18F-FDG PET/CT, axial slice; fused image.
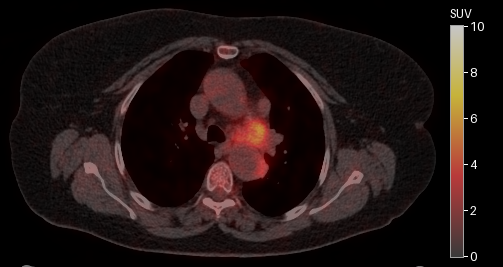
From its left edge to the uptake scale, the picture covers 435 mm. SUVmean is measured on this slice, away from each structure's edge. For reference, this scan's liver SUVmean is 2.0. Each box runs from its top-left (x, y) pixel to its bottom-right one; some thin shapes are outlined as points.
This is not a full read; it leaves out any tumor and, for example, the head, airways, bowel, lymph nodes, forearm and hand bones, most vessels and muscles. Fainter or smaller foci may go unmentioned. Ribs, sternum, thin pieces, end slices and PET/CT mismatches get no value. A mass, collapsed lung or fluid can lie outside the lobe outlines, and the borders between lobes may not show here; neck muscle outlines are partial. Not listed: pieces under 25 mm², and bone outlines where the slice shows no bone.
The slice passes through the chest.
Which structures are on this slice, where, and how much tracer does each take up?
[{"structure": "left lower lobe", "location": "(243, 171) to (314, 215)", "uptake": "SUVmean 0.3, well below the liver"}, {"structure": "left upper lobe", "location": "(243, 54) to (323, 181)", "uptake": "SUVmean 0.4, well below the liver"}, {"structure": "right upper lobe", "location": "(123, 51) to (212, 204)", "uptake": "SUVmean 0.3, well below the liver"}, {"structure": "aorta", "location": "(204, 70) to (245, 115) and (229, 144) to (266, 179)", "uptake": "SUVmean 1.4, below the liver"}, {"structure": "pulmonary artery", "location": "(246, 122) to (266, 146)", "uptake": "no mean, as the focus overlaps it"}, {"structure": "left deep back muscles", "location": "(223, 208) to (251, 229)", "uptake": "SUVmean 0.6"}, {"structure": "right deep back muscles", "location": "(184, 207) to (212, 224)", "uptake": "SUVmean 0.6"}, {"structure": "left scapula", "location": "(310, 171) to (362, 212)"}, {"structure": "right scapula", "location": "outline (86, 162) (95, 165) (105, 187) (132, 210) (133, 217) (121, 203) (104, 189) (96, 175) (85, 171) (84, 164)"}, {"structure": "sternum", "location": "(217, 45) to (238, 58)"}, {"structure": "vertebra", "location": "(207, 162) to (232, 192) and (203, 197) to (234, 213)", "uptake": "SUVmean 2.0"}, {"structure": "right ribs", "location": "(121, 84) to (140, 113) and (115, 142) to (123, 175) and (132, 193) to (152, 210)"}, {"structure": "left ribs", "location": "(297, 74) to (323, 109) and (318, 150) to (328, 184) and (284, 205) to (305, 220)"}]
Focal uptake at the edge of the pulmonary artery, at (246, 120) to (267, 144): peak SUV 5.7 in this picture. Focal uptake in the chest, left of the midline, at (232, 129) to (241, 141): peak SUV 3.8 in this picture.